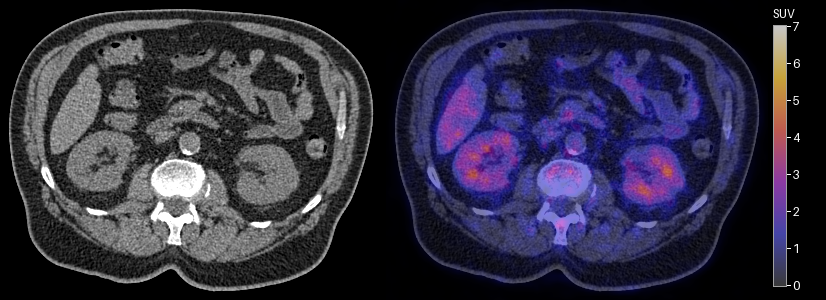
18F-FDG PET/CT, axial slice; left: CT; right: fused PET/CT.
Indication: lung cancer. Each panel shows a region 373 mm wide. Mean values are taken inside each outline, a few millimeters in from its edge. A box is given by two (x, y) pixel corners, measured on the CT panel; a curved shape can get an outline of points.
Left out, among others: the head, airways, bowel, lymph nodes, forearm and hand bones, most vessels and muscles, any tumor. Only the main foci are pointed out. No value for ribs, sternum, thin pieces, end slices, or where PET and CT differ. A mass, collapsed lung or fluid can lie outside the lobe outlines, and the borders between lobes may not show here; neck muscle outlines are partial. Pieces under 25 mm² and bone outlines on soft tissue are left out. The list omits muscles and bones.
Abdomen.
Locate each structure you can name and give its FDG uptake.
Outlined structures:
- Left kidney: (237, 144)-(298, 203); SUVmean 2.6
- Right kidney: (66, 130)-(132, 191); SUVmean 2.7
- Liver: (49, 64)-(101, 154); SUVmean 2.2
- Pancreas: (169, 101)-(198, 120); SUVmean 1.6
- Aorta: (179, 132)-(199, 154); SUVmean 1.7
- Inferior vena cava: (156, 132)-(170, 142)
On PET there is increased uptake at (278, 167)-(284, 174), in or next to the left kidney (peak SUV 4.5 in this picture). Increased uptake in or close to the right kidney lies at (84, 172)-(89, 176); peak SUV 4.3 in this picture.